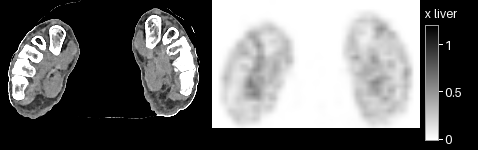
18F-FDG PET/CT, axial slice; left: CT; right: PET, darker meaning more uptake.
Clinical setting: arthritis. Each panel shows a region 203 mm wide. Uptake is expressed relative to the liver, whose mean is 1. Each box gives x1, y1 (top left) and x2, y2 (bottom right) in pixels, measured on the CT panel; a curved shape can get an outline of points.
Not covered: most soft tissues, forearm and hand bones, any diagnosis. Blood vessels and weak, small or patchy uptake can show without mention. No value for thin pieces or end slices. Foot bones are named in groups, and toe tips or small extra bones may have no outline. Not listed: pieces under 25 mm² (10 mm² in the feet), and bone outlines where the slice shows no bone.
Ankle or foot level.
[{"structure": "left metatarsal bones", "location": "x1=146 y1=14 x2=194 y2=94", "uptake": "mean uptake 0.2 times the liver's"}, {"structure": "right metatarsal bones", "location": "outline 52,25 61,25 65,29 61,50 58,54 48,48 42,52 39,62 33,65 35,71 27,78 24,96 16,99 11,77 19,52 34,35 47,37", "uptake": "mean uptake 0.2 times the liver's"}]